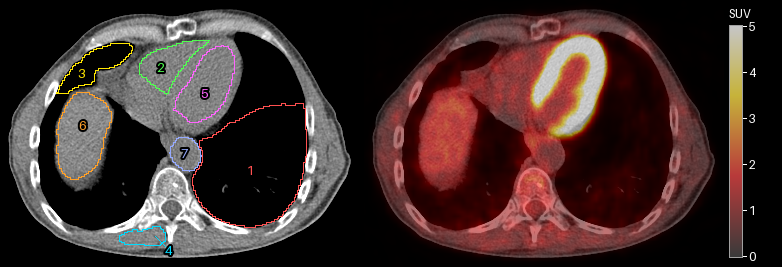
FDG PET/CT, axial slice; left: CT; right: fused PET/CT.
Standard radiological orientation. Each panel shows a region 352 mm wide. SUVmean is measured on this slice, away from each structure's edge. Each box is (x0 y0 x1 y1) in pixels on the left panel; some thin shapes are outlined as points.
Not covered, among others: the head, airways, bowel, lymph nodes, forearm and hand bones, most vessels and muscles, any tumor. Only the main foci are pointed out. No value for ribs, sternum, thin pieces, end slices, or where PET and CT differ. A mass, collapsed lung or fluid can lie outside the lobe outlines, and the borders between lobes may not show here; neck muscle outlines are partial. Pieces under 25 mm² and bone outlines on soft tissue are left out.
Level of the lung bases and upper abdomen.
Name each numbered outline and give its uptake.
1: left lower lobe, SUVmean 0.5
2: right ventricle, SUVmean 1.5
3: right middle lobe, SUVmean 0.5
4: right deep back muscles, SUVmean 1.0
5: left ventricle, SUVmean 2.7
6: liver, SUVmean 1.8
7: aorta, SUVmean 1.0
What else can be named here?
Right lower lobe: (39 94 165 228); SUVmean 0.6
Left upper lobe: (229 34 303 121); SUVmean 0.4
Myocardium: outline 216,38 229,38 240,49 243,58 240,85 228,114 214,127 195,130 189,123 206,120 226,101 235,73 232,49 221,44 202,54 175,97 172,108 169,91 190,58; above SUV 5, the top of the scale
Left atrium: (172 111 188 125)
Right atrium: (116 74 166 127); SUVmean 1.1
Left deep back muscles: (175 225 229 248); SUVmean 1.1
Sternum: (166 19 195 39)
Vertebrae (parts of two levels): (139 168 205 230) and (166 223 177 241); SUVmean 1.7
Right ribs: (45 82 57 105) and (30 128 38 148) and (31 162 40 186) and outline 147,200 150,203 150,209 136,224 118,231 106,230 131,219 140,211 and (43 205 64 229)
Left ribs: (306 108 312 134) and (306 152 315 172) and (298 180 309 201) and (191 201 206 215) and (275 209 295 230) and (210 217 246 232)